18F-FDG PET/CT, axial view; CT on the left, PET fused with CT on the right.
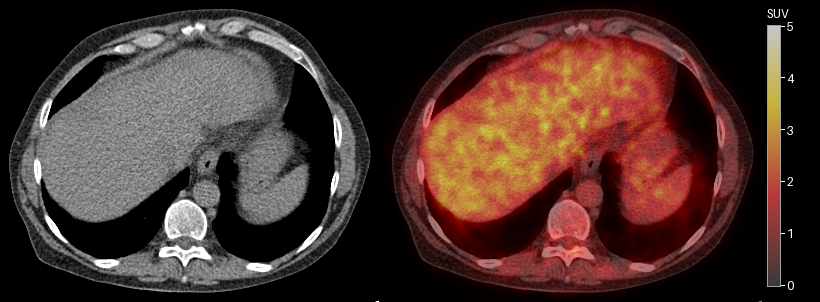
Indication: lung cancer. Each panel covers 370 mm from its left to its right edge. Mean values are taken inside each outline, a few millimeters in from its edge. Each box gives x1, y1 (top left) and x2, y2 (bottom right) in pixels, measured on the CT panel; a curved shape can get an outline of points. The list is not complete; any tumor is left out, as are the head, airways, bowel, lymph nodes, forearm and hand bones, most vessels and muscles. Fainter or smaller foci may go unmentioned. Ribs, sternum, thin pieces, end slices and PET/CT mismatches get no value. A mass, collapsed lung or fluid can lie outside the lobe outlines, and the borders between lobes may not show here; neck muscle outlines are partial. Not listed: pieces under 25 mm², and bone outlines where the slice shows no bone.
Level of the lung bases and upper abdomen.
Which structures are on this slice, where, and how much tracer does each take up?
[{"structure": "liver", "location": "x1=42 y1=48 x2=268 y2=221", "uptake": "mean SUV 2.5"}, {"structure": "lower lobe of the left lung", "location": "outline 305,117 331,119 333,125 333,173 321,221 296,247 276,258 252,261 234,255 223,247 212,227 222,198 217,170 220,157 225,154 233,168 231,205 238,218 257,228 284,222 305,205 316,178 316,149 307,136 288,125 289,120", "uptake": "mean SUV 0.5, well below the liver"}, {"structure": "lower lobe of the right lung", "location": "outline 185,171 188,171 187,184 168,203 158,230 138,250 113,258 94,256 75,247 60,232 43,199 44,191 75,222 105,225 130,216", "uptake": "mean SUV 0.5, well below the liver"}, {"structure": "middle lobe of the right lung", "location": "outline 98,57 102,57 102,61 93,81 73,98 51,110 62,89"}, {"structure": "upper lobe of the left lung", "location": "x1=286 y1=65 x2=330 y2=119", "uptake": "mean SUV 0.2, well below the liver"}, {"structure": "spleen", "location": "x1=240 y1=165 x2=307 y2=221", "uptake": "mean SUV 1.9, below the liver"}, {"structure": "stomach with its contents", "location": "x1=240 y1=129 x2=293 y2=191", "uptake": "mean SUV 1.9, below the liver"}, {"structure": "aorta", "location": "x1=192 y1=180 x2=219 y2=205", "uptake": "mean SUV 1.3, below the liver"}, {"structure": "IVC", "location": "x1=159 y1=151 x2=178 y2=170", "uptake": "mean SUV 2.1, below the liver"}, {"structure": "left paraspinal muscles", "location": "x1=189 y1=260 x2=245 y2=282", "uptake": "mean SUV 1.2"}, {"structure": "right paraspinal muscles", "location": "x1=125 y1=257 x2=179 y2=278", "uptake": "mean SUV 1.1"}, {"structure": "vertebra", "location": "x1=165 y1=200 x2=205 y2=239 and x1=160 y1=246 x2=208 y2=265", "uptake": "mean SUV 1.7"}, {"structure": "right ribs", "location": "x1=40 y1=99 x2=51 y2=125 and x1=34 y1=159 x2=39 y2=181 and x1=45 y1=214 x2=65 y2=241 and x1=94 y1=260 x2=116 y2=267"}, {"structure": "left ribs", "location": "x1=305 y1=62 x2=315 y2=75 and x1=334 y1=116 x2=341 y2=145 and x1=331 y1=171 x2=338 y2=193 and x1=299 y1=226 x2=322 y2=250 and x1=246 y1=263 x2=271 y2=270"}]